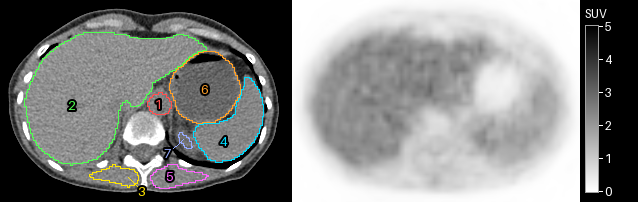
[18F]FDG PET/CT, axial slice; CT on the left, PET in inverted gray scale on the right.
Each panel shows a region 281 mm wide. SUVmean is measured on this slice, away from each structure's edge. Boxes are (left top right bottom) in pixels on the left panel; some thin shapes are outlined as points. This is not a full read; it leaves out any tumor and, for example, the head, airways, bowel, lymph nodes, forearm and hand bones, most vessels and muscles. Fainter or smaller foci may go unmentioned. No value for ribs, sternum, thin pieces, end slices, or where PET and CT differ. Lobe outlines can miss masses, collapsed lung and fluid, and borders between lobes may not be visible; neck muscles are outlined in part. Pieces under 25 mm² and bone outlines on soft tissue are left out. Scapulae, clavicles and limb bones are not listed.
Abdominal level.
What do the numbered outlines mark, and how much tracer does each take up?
1: aorta, SUVmean about 1.9, similar to the liver
2: liver, SUVmean about 2.2
3: right deep back muscles, SUVmean about 0.8
4: spleen, SUVmean about 1.7, below the liver
5: left deep back muscles, SUVmean about 0.8
6: stomach, SUVmean about 0.8, well below the liver
7: left kidney
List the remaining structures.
Left lower lobe: (216 164 229 167) and (179 155 191 162)
Inferior vena cava: (121 101 129 108)
Vertebrae (parts of two levels): (124 128 164 144) and (124 156 130 164) and outline 128,160 138,162 142,166 153,160 158,160 159,165 147,172 146,185 140,185 142,177 133,165 127,165
Right ribs: (38 46 48 54) and (24 72 31 80) and (18 92 21 102) and (22 121 28 137) and (49 160 61 170) and (96 161 106 167)
Left ribs: (246 54 254 62) and (260 77 265 83) and (266 97 271 108) and (260 127 265 142) and (178 160 191 167) and (227 161 240 170)